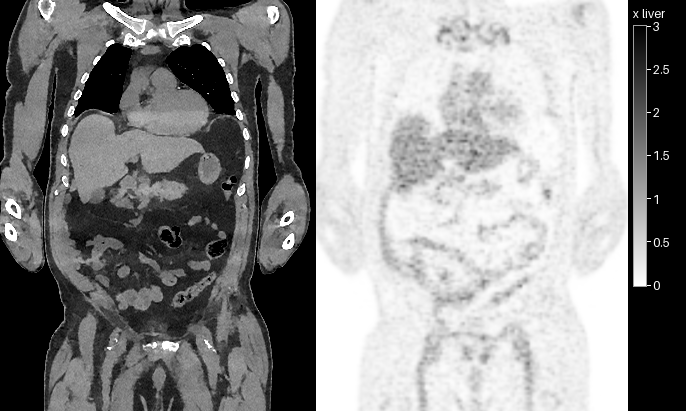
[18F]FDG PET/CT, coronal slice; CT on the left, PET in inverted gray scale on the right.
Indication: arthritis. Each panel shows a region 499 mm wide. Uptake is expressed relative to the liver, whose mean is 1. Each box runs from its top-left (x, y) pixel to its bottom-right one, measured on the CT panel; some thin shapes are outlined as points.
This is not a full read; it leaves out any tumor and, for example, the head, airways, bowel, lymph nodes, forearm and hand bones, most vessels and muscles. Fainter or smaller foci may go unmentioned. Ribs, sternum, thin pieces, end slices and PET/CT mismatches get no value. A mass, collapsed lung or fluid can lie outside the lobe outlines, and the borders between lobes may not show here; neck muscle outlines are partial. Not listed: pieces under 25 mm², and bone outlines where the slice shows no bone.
The plane lies in the front part of the trunk.
| Structure | Location | Uptake |
|---|---|---|
| gallbladder | (90, 186) to (104, 203) | mean uptake 0.3 times the liver's |
| liver | (67, 114) to (202, 203) | here 0.9 times the whole liver's mean |
| right middle lobe | (74, 85) to (121, 114) | mean uptake 0.1 times the liver's |
| left upper lobe | (166, 42) to (235, 113) | mean uptake 0.1 times the liver's |
| right upper lobe | (85, 42) to (130, 85) | mean uptake 0.1 times the liver's |
| pancreas | (130, 177) to (188, 199) | mean uptake 0.5 times the liver's |
| stomach | (198, 151) to (221, 183) | mean uptake 0.4 times the liver's |
| myocardium | (163, 89) to (208, 134) | mean uptake 0.4 times the liver's |
| right atrium | (119, 86) to (140, 126) | mean uptake 0.7 times the liver's |
| left ventricle | (173, 94) to (201, 128) | mean uptake 0.6 times the liver's |
| right ventricle | (140, 81) to (175, 134) | mean uptake 0.8 times the liver's |
| aorta | (133, 75) to (146, 88) | - |
| left external iliac or femoral artery | (202, 326) to (212, 350) | - |
| right external iliac or femoral artery | (108, 330) to (117, 351) | - |
| left femoral vein | (196, 331) to (205, 351) | mean uptake 0.8 times the liver's |
| right femoral vein | (115, 336) to (126, 353) | - |
| portal and splenic vein | (129, 155) to (137, 161) and (145, 186) to (155, 191) | - |
| pulmonary artery | (152, 67) to (175, 85) | mean uptake 0.8 times the liver's |
| left iliopsoas | (218, 304) to (229, 339) | - |
| left pubic bone near the pubic tubercle | (161, 341) to (178, 351) | - |
| right pubic bone near the pubic tubercle | (142, 341) to (156, 349) | - |
| left clavicle | (166, 12) to (203, 36) | mean uptake 0.4 times the liver's |
| right clavicle | outline (104, 0) (116, 5) (129, 16) (143, 17) (145, 25) (142, 33) (136, 34) (125, 23) (110, 14) (102, 4) | mean uptake 0.4 times the liver's |
| left humerus | (266, 5) to (280, 23) | - |
| right humerus | (37, 0) to (54, 21) | mean uptake 0.3 times the liver's |
| sternum | (140, 29) to (165, 44) | - |
| right ribs | (122, 31) to (139, 45) and (106, 40) to (114, 46) and (93, 56) to (99, 64) and (80, 74) to (88, 81) and (74, 90) to (81, 99) and (68, 106) to (73, 114) and (62, 125) to (67, 135) and (62, 155) to (65, 164) and (62, 176) to (67, 185) | - |
| left ribs | (173, 34) to (190, 45) and (202, 42) to (209, 49) and (218, 59) to (224, 65) and (226, 74) to (231, 83) and (232, 92) to (237, 100) and (236, 110) to (242, 119) and (243, 129) to (248, 139) and (244, 157) to (248, 168) and (237, 184) to (243, 194) | - |
Focal uptake in the chest, right of the midline, next to the right clavicle and a right rib, at (125, 30) to (132, 31): peak uptake 1.6 times the liver's mean.